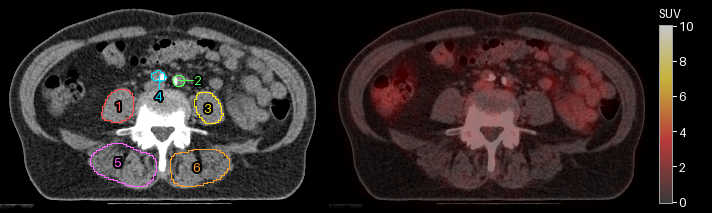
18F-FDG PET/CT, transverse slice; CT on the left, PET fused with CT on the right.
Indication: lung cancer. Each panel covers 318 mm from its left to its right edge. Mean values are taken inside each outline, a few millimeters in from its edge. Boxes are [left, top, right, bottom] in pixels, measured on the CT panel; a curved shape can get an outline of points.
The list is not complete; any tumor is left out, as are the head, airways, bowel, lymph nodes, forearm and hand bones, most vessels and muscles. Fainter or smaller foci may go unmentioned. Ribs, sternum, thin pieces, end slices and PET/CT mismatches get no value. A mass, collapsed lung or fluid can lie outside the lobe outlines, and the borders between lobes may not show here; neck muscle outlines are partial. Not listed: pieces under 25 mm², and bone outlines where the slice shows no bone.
Abdomen.
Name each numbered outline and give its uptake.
1: right psoas muscle, mean SUV 0.8
2: left common iliac artery
3: left psoas muscle, mean SUV 0.7
4: right common iliac artery
5: right paraspinal muscles, mean SUV 0.6
6: left paraspinal muscles, mean SUV 0.6
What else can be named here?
Left common iliac vein: [157, 83, 164, 88]
Right common iliac vein: [145, 83, 153, 89]
Vertebrae (parts of two levels): outline 142,106 161,113 181,110 185,126 204,130 206,134 191,132 187,145 180,138 173,138 164,152 164,168 161,169 161,155 152,140 147,138 139,143 129,134 117,134 117,130 136,125 and [142, 141, 153, 148] and [174, 141, 183, 148]; mean SUV 1.3